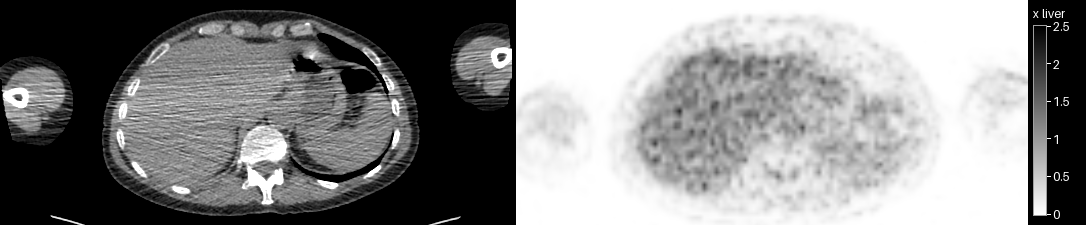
FDG PET/CT, axial slice; left: CT; right: PET, darker meaning more uptake.
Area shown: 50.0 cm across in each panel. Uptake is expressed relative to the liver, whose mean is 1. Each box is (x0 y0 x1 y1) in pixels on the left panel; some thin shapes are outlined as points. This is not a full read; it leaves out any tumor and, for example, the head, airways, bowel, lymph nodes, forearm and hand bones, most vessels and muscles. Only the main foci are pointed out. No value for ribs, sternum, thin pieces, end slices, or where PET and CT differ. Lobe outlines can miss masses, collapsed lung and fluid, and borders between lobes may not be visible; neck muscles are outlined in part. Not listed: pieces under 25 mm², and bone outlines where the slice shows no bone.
Level of the lung bases and upper abdomen.
The liver is at (126 36 297 184), here 1.0 times the whole liver's mean. The left lower lobe is at outline 345,44 367,56 377,68 387,92 381,79 372,70 354,61 336,57 333,50 and outline 381,156 377,166 341,181 318,178 298,166 315,173 346,174 366,167. Left upper lobe at (319 35 344 50). The spleen is at (302 93 390 170), mean uptake 0.7 times the liver's. Stomach (285 53 346 140): mean uptake 0.7 times the liver's. The aorta is at (269 107 291 129), mean uptake 0.8 times the liver's. Left deep back muscles (274 179 325 202): mean uptake 0.3 times the liver's. Right deep back muscles, (198 180 260 202), mean uptake 0.3 times the liver's. Left humerus (491 47 511 67): mean uptake 0.0 times the liver's. Right humerus (4 88 28 107): mean uptake 0.2 times the liver's. Vertebrae (parts of two levels) (240 126 285 187) and (275 168 282 184) and (252 176 279 204): mean uptake 0.6 times the liver's. The right ribs are at (149 45 168 61) and (129 79 139 93) and (120 103 126 116) and (117 129 123 147) and (132 162 145 176) and (172 186 188 193). The left ribs are at (365 51 379 64) and (383 76 393 88) and (392 100 399 113) and (392 129 399 147) and (365 165 380 176) and (318 180 337 187).